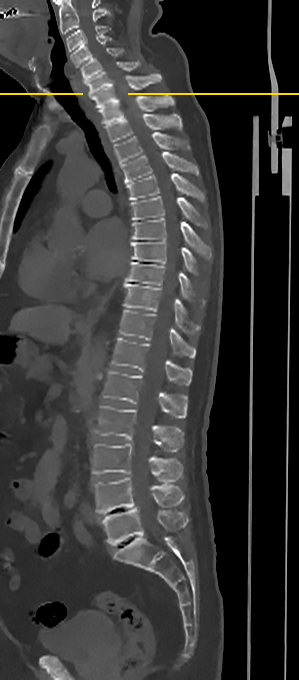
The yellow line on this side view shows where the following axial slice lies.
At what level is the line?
The line runs through the body of C7.
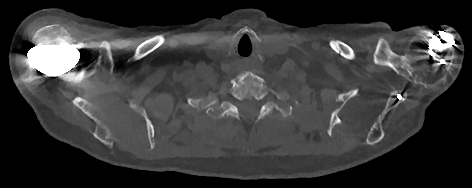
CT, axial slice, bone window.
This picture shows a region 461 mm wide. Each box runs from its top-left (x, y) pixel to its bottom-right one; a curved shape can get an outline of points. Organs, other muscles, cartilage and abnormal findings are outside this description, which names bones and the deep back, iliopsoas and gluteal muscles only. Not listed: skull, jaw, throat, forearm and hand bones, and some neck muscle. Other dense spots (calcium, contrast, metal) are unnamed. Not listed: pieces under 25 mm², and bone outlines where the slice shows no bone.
C7 vertebra: (227, 75) to (288, 100). Part of T1: (260, 102) to (292, 118) and (207, 102) to (237, 118). Right 1st rib: (187, 97) to (208, 109). The left clavicle is at (326, 36) to (352, 55). The right clavicle is at (137, 32) to (173, 54). Left humerus: (407, 32) to (454, 88). Right humerus at (25, 23) to (80, 80). The left scapula is at (370, 32) to (406, 72) and outline (389, 96) (394, 100) (378, 124) (380, 140) (374, 144) (364, 143) (364, 130) (381, 114) and (332, 98) to (348, 137) and (392, 90) to (400, 97). Right scapula: outline (84, 93) (94, 102) (97, 117) (113, 133) (113, 149) (107, 148) (95, 137) (100, 126) (98, 122) (72, 103) (75, 96) and (66, 70) to (88, 88) and (131, 106) to (153, 148). Left deep back muscles at (255, 117) to (288, 147). Right deep back muscles at (208, 120) to (242, 147).